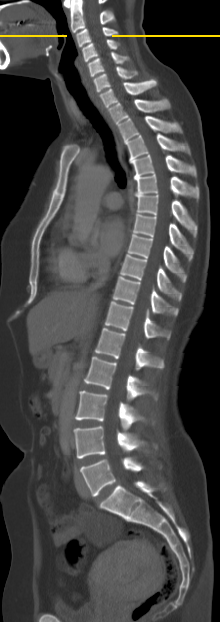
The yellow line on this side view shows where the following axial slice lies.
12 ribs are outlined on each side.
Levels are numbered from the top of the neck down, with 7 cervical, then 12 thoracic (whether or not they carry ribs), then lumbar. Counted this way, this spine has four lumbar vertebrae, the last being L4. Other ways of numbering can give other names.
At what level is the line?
The slice is at C3.
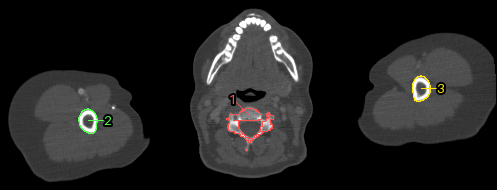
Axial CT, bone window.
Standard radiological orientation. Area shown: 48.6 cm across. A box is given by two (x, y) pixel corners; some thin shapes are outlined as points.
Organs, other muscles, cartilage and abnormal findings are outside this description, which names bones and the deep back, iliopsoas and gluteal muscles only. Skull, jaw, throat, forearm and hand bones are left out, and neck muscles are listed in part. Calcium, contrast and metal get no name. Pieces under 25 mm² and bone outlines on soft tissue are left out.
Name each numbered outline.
1: C3 vertebra
2: right humerus
3: left humerus